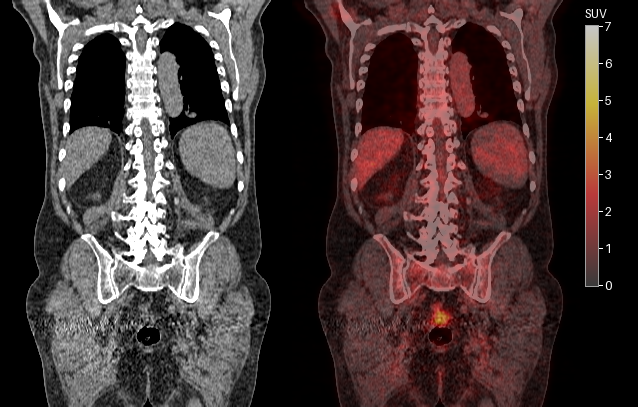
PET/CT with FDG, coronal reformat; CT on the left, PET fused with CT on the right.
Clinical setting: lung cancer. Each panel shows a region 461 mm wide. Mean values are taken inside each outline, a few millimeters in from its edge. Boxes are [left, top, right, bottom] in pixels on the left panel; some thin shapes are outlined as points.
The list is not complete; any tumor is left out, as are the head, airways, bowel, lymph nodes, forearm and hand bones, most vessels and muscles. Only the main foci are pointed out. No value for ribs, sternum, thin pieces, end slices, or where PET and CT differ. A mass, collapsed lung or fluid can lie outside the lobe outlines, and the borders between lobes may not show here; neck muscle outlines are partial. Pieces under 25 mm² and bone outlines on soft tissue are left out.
The plane lies in the back part of the trunk.
Structures:
- Liver: [63, 128, 111, 187]; SUVmean 2.0
- Left lower lobe: [159, 36, 225, 117] and [170, 113, 189, 136] and [184, 98, 187, 100]; SUVmean 0.5, well below the liver
- Right lower lobe: [70, 66, 123, 132] and [88, 114, 108, 125] and [112, 126, 119, 130] and [116, 116, 119, 123]; SUVmean 0.5, well below the liver
- Left upper lobe: [165, 23, 208, 48]; SUVmean 0.4, well below the liver
- Right upper lobe: [73, 34, 123, 89]; SUVmean 0.5, well below the liver
- Spleen: [178, 122, 235, 187]; SUVmean 1.4, below the liver
- Aorta: [157, 51, 182, 117]; SUVmean 1.5, below the liver
- Left deep back muscles: [143, 0, 164, 20] and [173, 208, 180, 220]; SUVmean 0.9
- Right deep back muscles: [113, 0, 134, 23]; SUVmean 0.8
- Left gluteus maximus: [181, 291, 252, 406]; SUVmean 0.6
- Right gluteus maximus: [48, 283, 116, 406]; SUVmean 0.7
- Left gluteus medius: [199, 238, 238, 312]; SUVmean 0.6
- Right gluteus medius: [62, 238, 95, 312]; SUVmean 0.6
- Left ilium: outline 209,231 215,231 217,237 203,253 198,263 197,297 194,301 185,301 180,297 185,282 185,270 187,269 185,267 185,257 200,245; SUVmean 1.3
- Right ilium: outline 86,233 91,234 98,245 111,257 109,282 114,291 114,297 107,303 101,303 98,299 98,259 93,249 81,237 82,234; SUVmean 1.4
- Sacrum: [110, 255, 184, 295]; SUVmean 1.5
- Left scapula: outline 224,8 228,8 230,11 227,25 230,32 230,50 235,60 238,75 237,83 236,69 229,50 228,32 219,18 209,16 207,12 220,13 and [233, 86, 237, 98]; SUVmean 0.7
- Right scapula: outline 45,0 48,0 50,7 62,23 71,23 74,19 78,21 73,25 69,23 64,28 59,39 58,72 61,79 61,87 58,85 57,78 59,32 49,18 48,6; SUVmean 1.0
- Vertebrae (parts of 17 levels): [136, 6, 141, 12] and [132, 15, 149, 23] and [145, 19, 161, 31] and [115, 23, 136, 37] and [129, 36, 138, 55] and [143, 39, 152, 55] and [131, 54, 152, 68] and [129, 69, 152, 83] and [131, 84, 154, 97] and [131, 99, 156, 112] and [132, 113, 158, 125] and [152, 126, 158, 136] and [133, 128, 141, 136] and [132, 139, 142, 153] and [154, 139, 160, 151] and [132, 154, 144, 173] and [155, 154, 163, 170] and [129, 173, 145, 194] and [152, 173, 168, 194] and outline 136,189 139,189 140,200 146,203 148,201 154,204 159,191 163,195 165,202 155,203 154,222 149,217 146,209 138,222 137,203 123,202 123,193 130,197 and [175, 199, 177, 202] and [112, 206, 135, 220] and [157, 208, 164, 217] and [134, 218, 156, 239] and [159, 223, 168, 237] and outline 129,227 133,231 133,237 137,240 141,240 146,233 152,238 156,238 158,240 156,248 147,239 144,240 144,245 140,248 136,245 134,239 124,241 115,235 115,233 118,233 122,238 127,238 127,229 and [152, 238, 182, 258] and outline 131,240 135,247 140,251 145,249 142,258 139,258 135,254 124,254 123,252 120,254 118,252 128,251 131,248 128,242; SUVmean 1.4
- Right ribs: [85, 24, 116, 35] and [120, 39, 129, 44] and [73, 43, 81, 50] and [126, 51, 131, 59] and [68, 54, 76, 63] and [128, 66, 130, 72] and [67, 68, 74, 74] and [65, 81, 71, 91] and [127, 81, 129, 87] and [63, 99, 69, 112] and [127, 109, 131, 119] and [63, 124, 69, 136] and [126, 124, 131, 134] and [126, 141, 131, 149] and [59, 148, 64, 160] and [124, 161, 130, 170] and [59, 178, 64, 190] and [67, 206, 69, 213]
- Left ribs: [162, 19, 172, 27] and [196, 26, 207, 35] and [152, 38, 157, 46] and [211, 41, 217, 48] and [153, 53, 154, 59] and [215, 54, 220, 61] and [218, 68, 224, 76] and [220, 83, 228, 93] and [225, 99, 230, 112] and [157, 109, 160, 115] and [158, 120, 163, 132] and [231, 124, 236, 138] and [162, 137, 166, 145] and [237, 152, 242, 162] and [165, 161, 172, 168] and [239, 182, 242, 190] and [231, 210, 233, 213]
There is also increased uptake at [145, 313, 149, 322] (peak SUV 4.3 in this picture), outside the named organs.